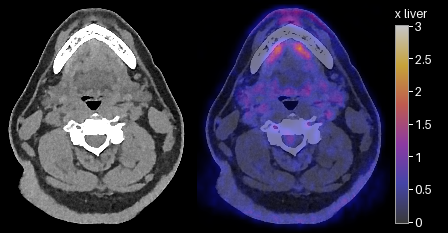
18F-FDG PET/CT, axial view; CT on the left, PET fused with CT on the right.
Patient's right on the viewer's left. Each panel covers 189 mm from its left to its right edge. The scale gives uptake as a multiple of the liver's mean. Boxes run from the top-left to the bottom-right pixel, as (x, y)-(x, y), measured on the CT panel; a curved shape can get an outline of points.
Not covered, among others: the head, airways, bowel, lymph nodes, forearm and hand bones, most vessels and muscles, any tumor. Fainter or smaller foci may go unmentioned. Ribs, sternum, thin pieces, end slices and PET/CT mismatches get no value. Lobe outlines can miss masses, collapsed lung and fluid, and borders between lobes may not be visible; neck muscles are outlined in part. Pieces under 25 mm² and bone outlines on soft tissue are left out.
Level of the upper cervical spine.
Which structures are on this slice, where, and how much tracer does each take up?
Outlined structures:
Cervical vertebra: (64, 117)-(126, 157); about 0.4 x liver
A focus of increased uptake lies at the level of the upper neck, over 4 cm in front of the spine, near the midline, at (98, 44)-(111, 57); up to 2.1 x liver. There is a focus of increased uptake at the level of the upper neck, over 4 cm in front of the spine (up to 1.8 x liver), at (74, 45)-(84, 58).